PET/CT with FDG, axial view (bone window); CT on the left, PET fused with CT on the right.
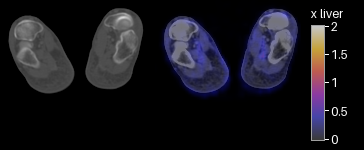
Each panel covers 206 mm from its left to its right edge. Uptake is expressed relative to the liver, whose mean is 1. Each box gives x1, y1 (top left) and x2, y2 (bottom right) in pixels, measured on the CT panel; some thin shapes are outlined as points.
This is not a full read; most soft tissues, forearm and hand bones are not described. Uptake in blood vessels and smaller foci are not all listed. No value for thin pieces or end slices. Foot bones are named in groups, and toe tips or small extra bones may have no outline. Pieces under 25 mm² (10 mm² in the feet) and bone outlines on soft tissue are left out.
Ankle or foot level.
| Structure | Location | Uptake |
|---|---|---|
| left tarsal bones | x1=105 y1=12 x2=135 y2=64 | mean uptake 0.1 times the liver's |
| right tarsal bones | x1=14 y1=20 x2=41 y2=67 | mean uptake 0.1 times the liver's |